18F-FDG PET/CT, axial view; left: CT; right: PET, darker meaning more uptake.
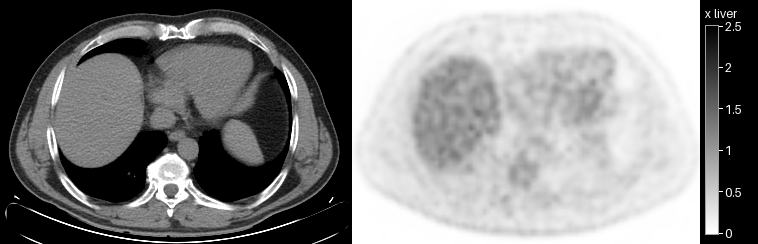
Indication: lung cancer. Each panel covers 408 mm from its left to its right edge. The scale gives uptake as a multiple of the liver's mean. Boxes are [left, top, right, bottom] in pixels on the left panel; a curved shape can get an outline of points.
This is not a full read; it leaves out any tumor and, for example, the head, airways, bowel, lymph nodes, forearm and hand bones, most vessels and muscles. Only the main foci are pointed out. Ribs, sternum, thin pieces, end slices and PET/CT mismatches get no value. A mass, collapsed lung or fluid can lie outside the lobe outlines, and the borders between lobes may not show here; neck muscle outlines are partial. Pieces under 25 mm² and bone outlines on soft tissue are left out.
Level of the lung bases and upper abdomen.
[{"structure": "liver", "location": "[55, 53, 144, 167]", "uptake": "mean uptake on this slice 1.0 times the whole liver's mean"}, {"structure": "left lower lobe", "location": "[194, 131, 287, 202] and [286, 92, 290, 111]", "uptake": "mean uptake 0.4 times the liver's"}, {"structure": "right lower lobe", "location": "[60, 131, 166, 202]", "uptake": "mean uptake 0.5 times the liver's"}, {"structure": "right middle lobe", "location": "outline 122,39 143,41 143,50 140,53 104,50 81,61 89,51"}, {"structure": "left upper lobe", "location": "[275, 71, 289, 91]"}, {"structure": "spleen", "location": "[224, 121, 260, 162]", "uptake": "mean uptake 0.6 times the liver's"}, {"structure": "myocardium", "location": "[192, 50, 252, 121]", "uptake": "mean uptake 0.8 times the liver's"}, {"structure": "right atrium", "location": "[145, 77, 181, 111]", "uptake": "mean uptake 0.6 times the liver's"}, {"structure": "left ventricle", "location": "[222, 59, 245, 89]"}, {"structure": "right ventricle", "location": "[162, 45, 232, 95]", "uptake": "mean uptake 0.6 times the liver's"}, {"structure": "aorta", "location": "[177, 137, 198, 159]", "uptake": "mean uptake 0.6 times the liver's"}, {"structure": "inferior vena cava", "location": "[150, 110, 175, 127]"}, {"structure": "left deep back muscles", "location": "[176, 203, 220, 223]", "uptake": "mean uptake 0.3 times the liver's"}, {"structure": "right deep back muscles", "location": "[127, 202, 166, 223]", "uptake": "mean uptake 0.4 times the liver's"}, {"structure": "sternum", "location": "[161, 26, 190, 39]"}, {"structure": "vertebrae (parts of three levels)", "location": "[152, 155, 187, 197] and [159, 197, 185, 207] and [168, 209, 172, 215]"}, {"structure": "right ribs", "location": "[52, 70, 63, 105] and [48, 128, 57, 159] and outline 64,177 85,196 86,201 90,205 96,208 91,207 74,196 63,184 61,180 63,180 and outline 150,181 152,181 156,187 153,195 142,204 134,207 129,206 148,189"}, {"structure": "left ribs", "location": "[256, 41, 267, 50] and [284, 68, 296, 98] and [290, 118, 297, 151] and outline 281,173 285,173 285,175 276,190 253,206 261,194 and outline 188,180 202,194 226,205 226,208 217,208 200,203 187,189"}]